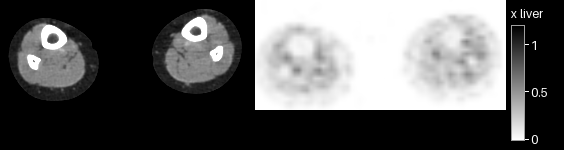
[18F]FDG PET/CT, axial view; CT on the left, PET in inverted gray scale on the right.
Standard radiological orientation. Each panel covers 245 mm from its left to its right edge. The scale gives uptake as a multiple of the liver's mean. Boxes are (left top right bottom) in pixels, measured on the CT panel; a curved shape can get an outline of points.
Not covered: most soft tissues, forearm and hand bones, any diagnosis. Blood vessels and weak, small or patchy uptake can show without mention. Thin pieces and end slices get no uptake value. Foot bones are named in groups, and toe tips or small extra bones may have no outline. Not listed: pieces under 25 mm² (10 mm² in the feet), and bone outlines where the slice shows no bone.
Lower legs.
[{"structure": "left fibula", "location": "(210 46 222 61)"}, {"structure": "right fibula", "location": "(27 55 39 69)"}, {"structure": "left tibia", "location": "(182 17 206 41)", "uptake": "mean uptake 0.1 times the liver's"}, {"structure": "right tibia", "location": "(41 25 66 49)", "uptake": "mean uptake 0.1 times the liver's"}]